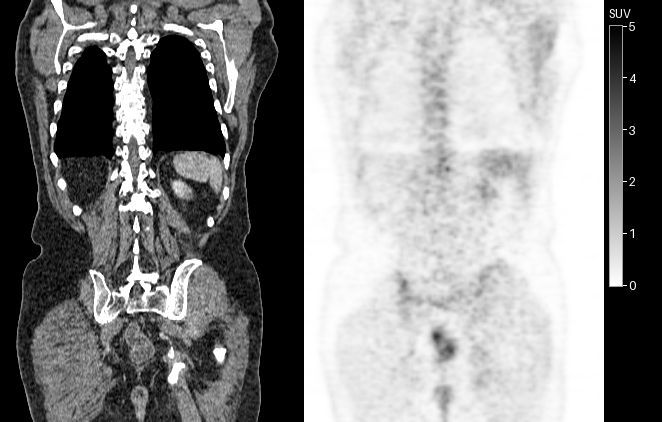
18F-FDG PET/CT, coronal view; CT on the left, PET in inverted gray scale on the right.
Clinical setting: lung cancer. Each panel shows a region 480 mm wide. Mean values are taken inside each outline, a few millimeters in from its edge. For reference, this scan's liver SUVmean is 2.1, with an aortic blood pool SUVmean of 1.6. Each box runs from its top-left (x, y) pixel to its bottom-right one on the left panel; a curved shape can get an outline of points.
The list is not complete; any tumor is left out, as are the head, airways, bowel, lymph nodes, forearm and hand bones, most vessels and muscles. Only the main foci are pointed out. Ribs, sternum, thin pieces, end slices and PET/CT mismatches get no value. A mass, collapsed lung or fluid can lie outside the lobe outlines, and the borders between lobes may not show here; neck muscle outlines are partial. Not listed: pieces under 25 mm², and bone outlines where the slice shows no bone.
The plane lies in the back part of the trunk.
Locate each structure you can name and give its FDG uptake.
Outlined structures:
Left kidney: (171, 180) to (190, 200); SUVmean 1.8, similar to the liver
Left lower lobe: (147, 43) to (224, 157); SUVmean 0.3, well below the liver
Right lower lobe: (54, 54) to (112, 157); SUVmean 0.4, well below the liver
Left upper lobe: (159, 36) to (197, 53)
Right upper lobe: (80, 47) to (103, 57)
Spleen: (173, 152) to (222, 192); SUVmean 1.6, below the liver
Left deep back muscles: (141, 206) to (175, 267) and (136, 4) to (158, 33); SUVmean 0.7
Right deep back muscles: (87, 199) to (132, 280) and (109, 8) to (129, 37); SUVmean 0.6
Left gluteus maximus: (200, 323) to (246, 421); SUVmean 0.6
Right gluteus maximus: (37, 298) to (109, 421); SUVmean 0.5
Left gluteus medius: (188, 264) to (229, 335); SUVmean 0.7
Right gluteus medius: (77, 274) to (93, 307); SUVmean 0.5
Left ilium: (168, 259) to (201, 318); SUVmean 1.2
Left ischium: (168, 347) to (184, 383); SUVmean 0.8
Right ilium: (89, 268) to (109, 323); SUVmean 1.6
Sacrum: (105, 279) to (169, 320); SUVmean 1.1
Left femur: (213, 347) to (225, 363)
Left scapula: outline (215, 19) (220, 19) (220, 22) (222, 23) (221, 35) (225, 49) (225, 55) (228, 60) (233, 60) (234, 68) (236, 69) (236, 82) (234, 86) (233, 102) (231, 108) (229, 109) (229, 112) (226, 112) (224, 110) (224, 105) (227, 100) (229, 91) (229, 83) (227, 78) (223, 43) (220, 36) (214, 29) (203, 29) (200, 25) (197, 25) (199, 23) (213, 23); SUVmean 0.8
Right scapula: outline (51, 0) (60, 0) (65, 23) (71, 26) (89, 24) (87, 27) (67, 29) (62, 36) (56, 56) (59, 72) (55, 68) (54, 58) (62, 35) (63, 24); SUVmean 1.1
Vertebrae (parts of 17 levels): (131, 6) to (135, 12) and (131, 19) to (134, 25) and (127, 28) to (137, 38) and (110, 34) to (128, 50) and (132, 34) to (149, 50) and (116, 49) to (126, 59) and (135, 49) to (142, 59) and (119, 68) to (140, 82) and (120, 84) to (140, 97) and (119, 99) to (142, 113) and (121, 114) to (144, 128) and (123, 131) to (144, 145) and (123, 146) to (128, 158) and (139, 146) to (144, 158) and (120, 161) to (130, 190) and (139, 165) to (146, 179) and (119, 182) to (125, 196) and outline (143, 182) (151, 191) (158, 189) (159, 194) (156, 196) (145, 194) (142, 197) (145, 204) (145, 213) (142, 209) (137, 209) (136, 207) (124, 209) (131, 195) (140, 193) (143, 190) and (146, 203) to (152, 213) and (119, 204) to (123, 211) and (133, 216) to (139, 232) and (133, 238) to (138, 252) and (133, 257) to (138, 269) and (127, 270) to (156, 282); SUVmean 1.4
Right ribs: (77, 34) to (107, 40) and (68, 47) to (79, 55) and (104, 49) to (114, 55) and (63, 62) to (70, 72) and (113, 66) to (119, 72) and (115, 77) to (120, 91) and (58, 81) to (65, 93) and (116, 96) to (118, 104) and (54, 101) to (60, 113) and (116, 111) to (120, 121) and (49, 124) to (55, 136) and (116, 126) to (120, 136) and (116, 146) to (120, 155) and (49, 154) to (56, 166) and (111, 171) to (117, 179) and (57, 180) to (64, 188) and (73, 206) to (79, 215)
Left ribs: (163, 24) to (192, 35) and (150, 36) to (158, 44) and (195, 39) to (204, 48) and (143, 49) to (149, 57) and (202, 51) to (209, 59) and (206, 64) to (213, 74) and (140, 66) to (144, 72) and (209, 79) to (215, 91) and (141, 81) to (142, 87) and (215, 101) to (220, 113) and (221, 124) to (227, 140) and (145, 126) to (148, 132) and (146, 148) to (149, 155) and (224, 154) to (229, 170) and (149, 171) to (153, 177) and (224, 188) to (228, 198) and (208, 218) to (213, 226)